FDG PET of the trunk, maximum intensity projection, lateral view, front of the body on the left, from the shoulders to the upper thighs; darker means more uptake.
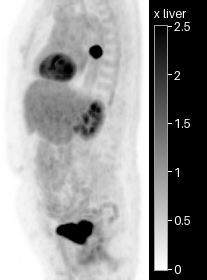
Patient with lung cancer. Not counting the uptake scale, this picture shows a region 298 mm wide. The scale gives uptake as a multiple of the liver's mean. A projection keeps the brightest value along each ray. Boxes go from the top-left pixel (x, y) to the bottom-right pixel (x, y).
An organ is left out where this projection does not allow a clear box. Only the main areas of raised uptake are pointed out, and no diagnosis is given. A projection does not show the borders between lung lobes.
[{"structure": "heart", "location": "(34, 44) to (86, 85)", "uptake": "peak above the display maximum of 2.5 x liver"}, {"structure": "liver", "location": "(22, 77) to (96, 153)", "uptake": "around 1.1 on the scale as projected"}, {"structure": "bladder", "location": "(55, 219) to (94, 245)", "uptake": "peak above the display maximum of 2.5 x liver"}, {"structure": "kidney region", "location": "(63, 99) to (107, 150)", "uptake": "peak above the display maximum of 2.5 x liver"}]
Focal uptake at the level of the chest, at (87, 44) to (103, 60): peak above the display maximum of 2.5 x liver.